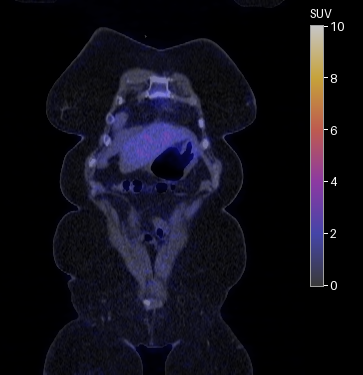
PET/CT with FDG, coronal view; PET fused with CT.
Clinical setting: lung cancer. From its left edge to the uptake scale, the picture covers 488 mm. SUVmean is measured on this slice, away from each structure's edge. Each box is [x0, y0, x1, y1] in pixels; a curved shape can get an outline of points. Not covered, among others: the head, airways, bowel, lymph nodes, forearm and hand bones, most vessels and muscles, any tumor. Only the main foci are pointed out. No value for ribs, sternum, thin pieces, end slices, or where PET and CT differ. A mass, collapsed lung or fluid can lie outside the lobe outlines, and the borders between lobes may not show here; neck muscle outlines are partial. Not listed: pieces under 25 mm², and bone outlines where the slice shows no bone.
The plane lies in the front part of the trunk.
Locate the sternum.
At [147, 77, 169, 98].
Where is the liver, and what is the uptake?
At [112, 112, 190, 171] and [96, 156, 108, 166]; SUVmean 1.9.
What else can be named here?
Right pubic bone near the pubic tubercle: [143, 300, 149, 305]
Stomach: [140, 137, 197, 179]; SUVmean 0.6
Right ribs: [115, 97, 120, 102] and [106, 114, 112, 121] and [103, 135, 108, 143] and [88, 157, 94, 166]